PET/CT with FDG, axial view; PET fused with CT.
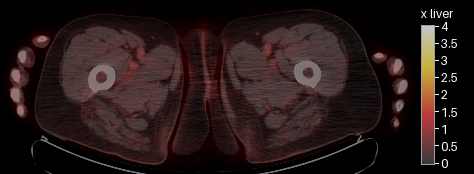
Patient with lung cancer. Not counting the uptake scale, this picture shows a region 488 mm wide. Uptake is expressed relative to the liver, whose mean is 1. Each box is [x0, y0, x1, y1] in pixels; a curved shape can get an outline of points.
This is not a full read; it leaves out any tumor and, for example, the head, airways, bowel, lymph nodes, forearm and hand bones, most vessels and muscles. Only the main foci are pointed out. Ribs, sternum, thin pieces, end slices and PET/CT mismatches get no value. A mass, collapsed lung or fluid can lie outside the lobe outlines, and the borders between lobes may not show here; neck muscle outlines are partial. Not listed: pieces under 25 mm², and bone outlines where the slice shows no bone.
Upper thighs.
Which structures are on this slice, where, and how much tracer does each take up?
| Structure | Location | Uptake |
|---|---|---|
| left gluteus maximus | [274, 100, 321, 144] | about 0.2 x liver |
| right gluteus maximus | [85, 106, 146, 149] | about 0.3 x liver |
| left femur | [294, 60, 320, 87] | about 0.2 x liver |
| right femur | [88, 64, 115, 92] | about 0.3 x liver |